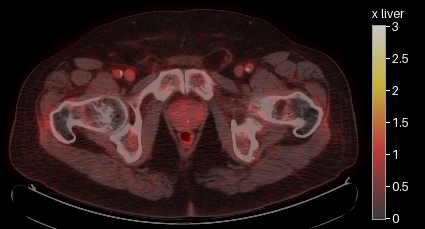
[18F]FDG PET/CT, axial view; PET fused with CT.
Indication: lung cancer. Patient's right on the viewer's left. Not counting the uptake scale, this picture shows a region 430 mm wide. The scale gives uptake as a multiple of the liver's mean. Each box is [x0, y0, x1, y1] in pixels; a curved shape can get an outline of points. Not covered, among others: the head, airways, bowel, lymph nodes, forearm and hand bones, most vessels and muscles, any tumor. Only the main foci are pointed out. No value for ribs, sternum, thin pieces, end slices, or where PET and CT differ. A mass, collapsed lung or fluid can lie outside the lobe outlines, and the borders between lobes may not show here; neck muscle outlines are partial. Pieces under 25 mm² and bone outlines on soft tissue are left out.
Pelvis.
| Structure | Location | Uptake |
|---|---|---|
| left femoral artery | [245, 64, 252, 71] | - |
| right femoral artery | [114, 70, 122, 77] | - |
| left femoral vein | [234, 65, 243, 76] | - |
| right femoral vein | [124, 70, 134, 80] | - |
| left gluteus maximus | outline 320,134 324,134 326,140 318,153 302,166 259,187 242,192 226,192 210,188 203,181 203,177 213,171 249,167 277,149 304,144 | mean uptake 0.2 times the liver's |
| right gluteus maximus | outline 47,141 107,158 143,174 157,176 169,183 170,190 162,197 150,198 103,183 53,155 45,146 | mean uptake 0.3 times the liver's |
| left iliopsoas | [251, 70, 283, 90] | mean uptake 0.3 times the liver's |
| right iliopsoas | [91, 73, 116, 90] | mean uptake 0.3 times the liver's |
| left ischium | [231, 119, 259, 161] | mean uptake 0.4 times the liver's |
| left pubic bone | [185, 70, 212, 99] | mean uptake 0.5 times the liver's |
| right acetabulum, ischium and pubic bone | outline 171,70 180,71 182,88 172,89 163,100 149,93 142,97 138,108 141,120 140,154 134,161 128,162 117,151 116,144 110,137 135,122 135,113 129,101 138,98 162,72 | mean uptake 0.4 times the liver's |
| left femur | [249, 92, 322, 136] | mean uptake 0.2 times the liver's |
| right femur | [50, 94, 128, 142] | mean uptake 0.3 times the liver's |